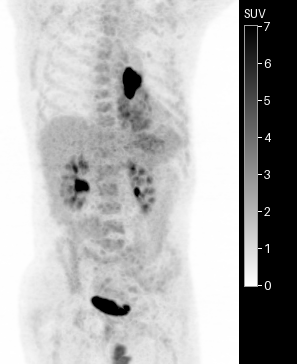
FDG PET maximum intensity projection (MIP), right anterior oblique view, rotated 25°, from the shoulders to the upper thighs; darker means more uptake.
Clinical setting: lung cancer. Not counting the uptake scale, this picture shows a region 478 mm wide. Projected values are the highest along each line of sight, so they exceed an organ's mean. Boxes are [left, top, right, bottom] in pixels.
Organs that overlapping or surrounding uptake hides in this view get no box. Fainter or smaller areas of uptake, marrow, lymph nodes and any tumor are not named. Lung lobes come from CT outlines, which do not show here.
| Structure | Location | Uptake |
|---|---|---|
| right kidney | [51, 149, 100, 214] | peak above the display maximum of SUV 7 |
| left kidney | [120, 156, 161, 220] | peak above the display maximum of SUV 7 |
| bladder | [89, 294, 133, 319] | peak above the display maximum of SUV 7 |
An area of increased uptake lies in the chest, left of the midline, covering [115, 62, 152, 123]; peak above the display maximum of SUV 7. There is a focus of increased uptake in the region below the hip bones, right of the midline (SUV up to 5.0 here), at [113, 345, 124, 361]. Focal uptake in the lower chest or upper abdomen, left of the midline, at [140, 120, 147, 129]: SUV up to 4.3 here. A focus of increased uptake lies in the chest, left of the midline, at [121, 56, 129, 63]; SUV up to 2.9 here.